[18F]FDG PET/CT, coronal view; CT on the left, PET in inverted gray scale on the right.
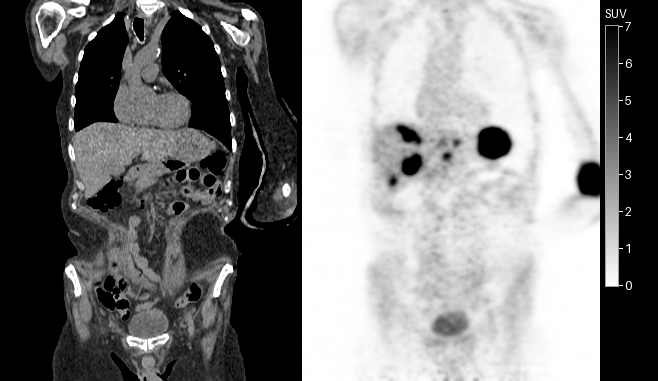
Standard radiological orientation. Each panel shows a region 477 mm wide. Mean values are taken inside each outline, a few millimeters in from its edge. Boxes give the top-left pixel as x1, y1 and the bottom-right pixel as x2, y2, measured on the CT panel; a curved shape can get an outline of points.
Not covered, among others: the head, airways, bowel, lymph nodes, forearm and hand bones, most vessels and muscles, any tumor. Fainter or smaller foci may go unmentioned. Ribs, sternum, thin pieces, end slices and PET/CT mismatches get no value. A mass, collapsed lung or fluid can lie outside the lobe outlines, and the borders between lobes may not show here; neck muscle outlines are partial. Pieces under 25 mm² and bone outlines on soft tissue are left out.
The plane lies in the middle of the trunk.
On this slice:
Urinary bladder: x1=129 y1=310 x2=167 y2=337; peak SUV 4.7 in this picture
Gallbladder: x1=112 y1=167 x2=124 y2=175
Liver: x1=73 y1=122 x2=204 y2=198; SUVmean about 5.0 away from the foci
Left lower lobe: x1=202 y1=126 x2=231 y2=147
Right middle lobe: x1=74 y1=88 x2=116 y2=130; SUVmean about 0.4
Left upper lobe: x1=161 y1=13 x2=229 y2=127; SUVmean about 0.3
Right upper lobe: x1=75 y1=15 x2=126 y2=98; SUVmean about 0.3
Pancreas: x1=136 y1=176 x2=154 y2=189; SUVmean about 1.4
Stomach: x1=141 y1=158 x2=187 y2=175 and x1=197 y1=139 x2=211 y2=159; SUVmean about 1.9; within 1 cm of its outline or inside it: peak over SUV 7, where the scale ends
Myocardium: outline 169,90 184,94 189,99 191,107 189,119 184,125 176,129 160,127 147,112 147,109 150,109 166,124 178,124 181,122 186,115 186,105 183,99 175,95 158,97 159,94; SUVmean about 0.8
Right atrium: x1=113 y1=86 x2=142 y2=123; SUVmean about 1.6
Left ventricle: x1=147 y1=96 x2=185 y2=123; SUVmean about 1.3
Right ventricle: x1=134 y1=109 x2=156 y2=127; SUVmean about 1.3
Aorta: x1=125 y1=45 x2=157 y2=102; SUVmean about 1.4
Left external iliac or femoral artery: x1=188 y1=313 x2=193 y2=335
Pulmonary artery: x1=141 y1=64 x2=157 y2=82; SUVmean about 1.5
Left gluteus minimus: x1=221 y1=283 x2=226 y2=290
Left iliopsoas: x1=200 y1=285 x2=215 y2=326; SUVmean about 1.6
Right iliopsoas: x1=78 y1=293 x2=92 y2=322; SUVmean about 1.7
Left ilium: outline 224,265 229,265 232,268 232,271 229,271 226,274 220,283 220,292 217,296 214,296 215,285; SUVmean about 1.9
Left pubic bone: x1=147 y1=334 x2=168 y2=348; SUVmean about 2.3
Right ilium: x1=66 y1=265 x2=79 y2=296; SUVmean about 1.6
Right pubic bone: x1=127 y1=336 x2=145 y2=350; SUVmean about 2.5
Right clavicle: x1=70 y1=0 x2=88 y2=5
Right humerus: x1=36 y1=0 x2=64 y2=46; SUVmean about 0.8
Left scapula: x1=221 y1=21 x2=248 y2=44 and x1=241 y1=9 x2=254 y2=20; SUVmean about 1.5
Right scapula: x1=68 y1=4 x2=84 y2=16; SUVmean about 1.3
Vertebrae (parts of two levels): x1=139 y1=0 x2=156 y2=3 and x1=141 y1=6 x2=156 y2=14
Right ribs: x1=103 y1=15 x2=114 y2=25 and x1=88 y1=32 x2=95 y2=40 and x1=79 y1=51 x2=82 y2=61 and x1=73 y1=73 x2=77 y2=83 and x1=71 y1=96 x2=75 y2=106 and x1=69 y1=118 x2=72 y2=129 and x1=68 y1=145 x2=73 y2=159
Left ribs: x1=180 y1=9 x2=192 y2=18 and x1=202 y1=26 x2=208 y2=33 and x1=214 y1=45 x2=218 y2=53 and x1=221 y1=68 x2=225 y2=76 and x1=225 y1=90 x2=229 y2=100 and x1=230 y1=113 x2=234 y2=125 and x1=232 y1=139 x2=235 y2=151
On PET there is increased uptake at x1=133 y1=317 x2=159 y2=333, in or next to the urinary bladder (peak SUV 4.7 in this picture).
Focal uptake in the liver, at x1=98 y1=152 x2=120 y2=175: peak over SUV 7, where the scale ends. Increased uptake at the level of the abdomen, 22 cm left of the midline covers x1=274 y1=161 x2=297 y2=196 (peak over SUV 7, where the scale ends). Focal uptake in the liver, at x1=93 y1=124 x2=120 y2=144: peak over SUV 7, where the scale ends. A focus of increased uptake lies in the liver, at x1=87 y1=175 x2=95 y2=185; peak over SUV 7, where the scale ends. Focal uptake in the liver, at x1=140 y1=152 x2=148 y2=159: peak over SUV 7, where the scale ends. There is a focus of increased uptake in the liver (peak SUV 5.6 in this picture), at x1=151 y1=139 x2=157 y2=145.